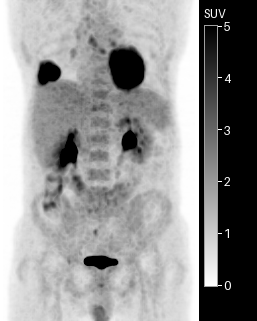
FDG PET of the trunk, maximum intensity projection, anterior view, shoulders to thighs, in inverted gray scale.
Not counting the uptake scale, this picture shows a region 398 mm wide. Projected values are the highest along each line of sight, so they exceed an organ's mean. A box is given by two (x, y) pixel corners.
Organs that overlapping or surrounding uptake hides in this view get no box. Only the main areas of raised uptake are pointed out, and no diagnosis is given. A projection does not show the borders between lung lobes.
[{"structure": "liver", "location": "(31, 79)-(121, 171)", "uptake": "projected value about SUV 2.3"}, {"structure": "spleen", "location": "(113, 88)-(171, 134)", "uptake": "projected value about SUV 2.3"}, {"structure": "left kidney", "location": "(110, 107)-(157, 168)", "uptake": "peak over SUV 5, where the scale ends"}, {"structure": "right kidney", "location": "(46, 119)-(82, 180)", "uptake": "peak over SUV 5, where the scale ends"}, {"structure": "urinary bladder", "location": "(82, 256)-(119, 272)", "uptake": "peak over SUV 5, where the scale ends"}]
Focal uptake in the chest, right of the midline, at (37, 59)-(61, 86): peak over SUV 5, where the scale ends. An area of increased uptake lies in the chest, left of the midline, covering (106, 43)-(146, 92); peak over SUV 5, where the scale ends. A focus of increased uptake lies in the chest, near the midline, at (87, 34)-(98, 48); peak SUV 3.9 in this picture.